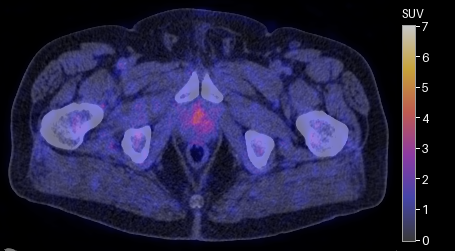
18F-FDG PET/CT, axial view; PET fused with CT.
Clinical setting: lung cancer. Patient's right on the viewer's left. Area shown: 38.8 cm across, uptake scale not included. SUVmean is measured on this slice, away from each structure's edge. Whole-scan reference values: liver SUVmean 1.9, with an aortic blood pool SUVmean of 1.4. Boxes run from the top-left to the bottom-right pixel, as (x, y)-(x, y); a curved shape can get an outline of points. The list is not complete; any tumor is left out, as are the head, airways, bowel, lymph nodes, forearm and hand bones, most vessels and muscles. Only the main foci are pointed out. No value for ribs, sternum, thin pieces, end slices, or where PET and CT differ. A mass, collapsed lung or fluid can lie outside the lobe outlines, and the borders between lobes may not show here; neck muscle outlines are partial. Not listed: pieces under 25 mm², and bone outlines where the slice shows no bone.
The slice passes through the pelvis.
[{"structure": "left gluteus maximus", "location": "(215, 162)-(358, 220)", "uptake": "SUVmean 0.8"}, {"structure": "right gluteus maximus", "location": "(35, 150)-(174, 218)", "uptake": "SUVmean 0.8"}, {"structure": "left iliopsoas", "location": "(291, 81)-(318, 108)", "uptake": "SUVmean 0.8"}, {"structure": "right iliopsoas", "location": "(82, 70)-(111, 98)", "uptake": "SUVmean 0.8"}, {"structure": "left ischium", "location": "(245, 130)-(273, 169)", "uptake": "SUVmean 1.5"}, {"structure": "left pubic body", "location": "(202, 75)-(222, 103)", "uptake": "SUVmean 1.0"}, {"structure": "right ischium", "location": "(122, 126)-(150, 163)", "uptake": "SUVmean 1.4"}, {"structure": "right pubic body", "location": "(175, 73)-(198, 103)", "uptake": "SUVmean 1.2"}, {"structure": "coccyx or lowest sacrum", "location": "(191, 195)-(201, 206)"}, {"structure": "left femur", "location": "(296, 111)-(348, 157)", "uptake": "SUVmean 1.2"}, {"structure": "right femur", "location": "(41, 103)-(103, 149)", "uptake": "SUVmean 1.1"}]